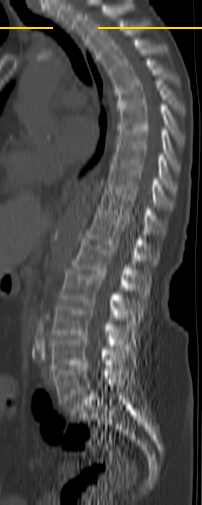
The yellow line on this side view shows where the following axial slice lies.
The line runs through the body of T2.
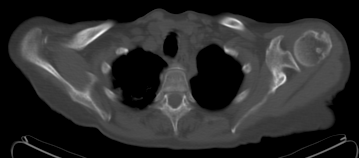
Axial CT, bone window.
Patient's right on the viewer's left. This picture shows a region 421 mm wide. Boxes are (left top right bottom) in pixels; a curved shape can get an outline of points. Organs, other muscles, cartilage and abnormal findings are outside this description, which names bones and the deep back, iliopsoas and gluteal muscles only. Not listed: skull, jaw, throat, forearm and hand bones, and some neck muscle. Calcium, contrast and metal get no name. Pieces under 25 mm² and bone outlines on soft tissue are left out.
Structures:
- T2 vertebra: (162 71 187 91)
- Part of T3: outline 166,94 167,103 172,108 180,105 183,94 192,106 178,118 177,134 174,133 170,118 159,108 154,108
- Left 1st rib: (224 45 237 56)
- Left 2nd rib: (242 64 250 73)
- Left 3rd rib: (235 90 247 102) and (188 92 194 101)
- Right 1st rib: (116 46 129 55)
- Right 2nd rib: (100 59 110 74)
- Right 3rd rib: (100 84 115 100) and (157 91 162 99)
- Left clavicle: (222 18 245 31)
- Right clavicle: (59 24 109 48) and (44 37 50 43)
- Left humerus: (293 30 331 66)
- Left scapula: outline 279,36 279,46 292,53 299,70 285,67 283,71 287,80 274,91 272,98 245,118 232,133 230,131 234,123 268,90 270,71 266,63 266,51
- Right scapula: outline 36,33 43,38 40,54 76,89 82,90 86,86 89,72 98,78 93,94 100,106 109,113 108,118 103,118 94,108 74,100 52,74 25,55 24,46 33,41
- Left deep back muscles: (179 112 201 131)
- Right deep back muscles: (146 111 170 133)